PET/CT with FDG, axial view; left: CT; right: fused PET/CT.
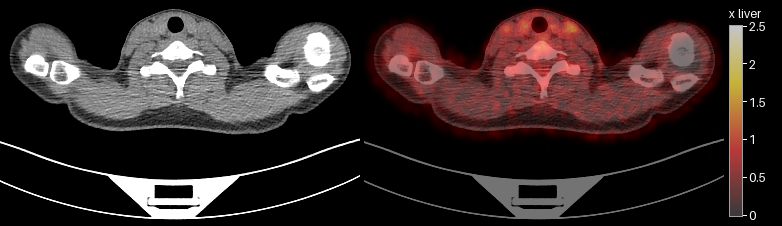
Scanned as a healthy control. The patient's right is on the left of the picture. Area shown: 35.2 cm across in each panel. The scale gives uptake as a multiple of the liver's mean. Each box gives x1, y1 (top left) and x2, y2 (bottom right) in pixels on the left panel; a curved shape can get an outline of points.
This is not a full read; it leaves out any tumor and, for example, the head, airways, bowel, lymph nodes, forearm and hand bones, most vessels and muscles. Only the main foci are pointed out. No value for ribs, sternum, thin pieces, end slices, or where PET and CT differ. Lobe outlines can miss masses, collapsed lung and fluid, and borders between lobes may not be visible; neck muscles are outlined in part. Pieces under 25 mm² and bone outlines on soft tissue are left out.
Level of the lower cervical spine.
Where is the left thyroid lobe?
At x1=185 y1=24 x2=194 y2=33.
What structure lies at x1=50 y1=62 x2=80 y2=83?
Right clavicle, mean uptake 0.4 times the liver's.
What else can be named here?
Left scapula: x1=304 y1=68 x2=332 y2=92; mean uptake 0.4 times the liver's
Left clavicle: x1=264 y1=66 x2=299 y2=86; mean uptake 0.4 times the liver's
Right deep back muscles (part): x1=148 y1=80 x2=171 y2=102; mean uptake 0.4 times the liver's
Left deep back muscles (part): x1=186 y1=81 x2=205 y2=105; mean uptake 0.5 times the liver's
Left humerus: x1=303 y1=32 x2=331 y2=69; mean uptake 0.1 times the liver's
Right scapula: x1=25 y1=53 x2=48 y2=76; mean uptake 0.5 times the liver's
Vertebrae (parts of two levels): x1=152 y1=41 x2=200 y2=59 and x1=194 y1=61 x2=216 y2=74 and x1=140 y1=63 x2=167 y2=76 and outline 191,64 200,66 200,69 188,73 180,87 182,94 178,94 177,84 167,72 157,72 157,69 168,69 175,77 180,78; mean uptake 0.9 times the liver's
Right thyroid lobe: x1=156 y1=22 x2=166 y2=34